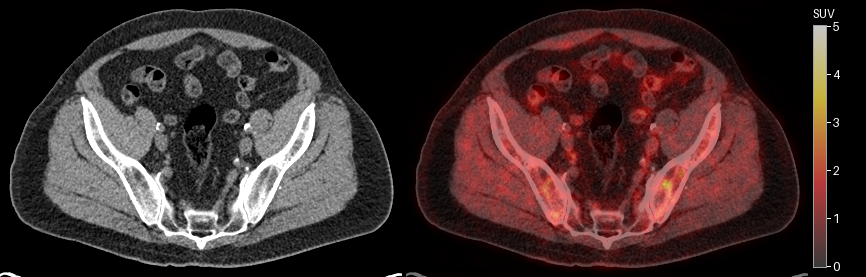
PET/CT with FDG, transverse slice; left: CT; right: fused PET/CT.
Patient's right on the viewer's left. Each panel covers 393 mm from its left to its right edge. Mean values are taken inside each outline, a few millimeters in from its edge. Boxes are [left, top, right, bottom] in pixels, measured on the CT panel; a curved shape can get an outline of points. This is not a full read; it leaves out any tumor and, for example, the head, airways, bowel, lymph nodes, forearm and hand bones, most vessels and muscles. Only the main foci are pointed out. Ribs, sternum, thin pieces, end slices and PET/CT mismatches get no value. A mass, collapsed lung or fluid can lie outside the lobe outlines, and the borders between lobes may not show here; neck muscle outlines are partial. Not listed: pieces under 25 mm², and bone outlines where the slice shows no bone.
Pelvis.
The left iliac artery is at [244, 123, 249, 131]. The right iliac artery is at [157, 123, 163, 131]. Left iliac vein: [240, 136, 252, 154]. The right iliac vein is at [155, 133, 168, 149]. The right deep back muscles are at [175, 236, 191, 243]. Left gluteus maximus outline 346,186 349,186 348,197 337,211 263,239 250,239 255,230 275,216 322,201: SUVmean about 0.7. Right gluteus maximus outline 49,184 143,224 151,230 151,239 141,239 64,211 47,191: SUVmean about 0.9. The left gluteus medius is at [277, 110, 351, 206], SUVmean about 1.1. The right gluteus medius is at outline 60,113 65,113 68,121 72,151 126,193 128,203 125,206 112,205 94,195 70,191 49,182 50,132, SUVmean about 1.2. The left gluteus minimus is at outline 324,107 334,110 334,117 319,155 299,171 289,172 290,166 312,142 317,128 315,116, SUVmean about 1.0. Right gluteus minimus, outline 72,106 79,109 83,134 89,145 111,167 114,175 90,163 76,149 67,120, SUVmean about 1.1. Left iliopsoas [249, 90, 311, 155]: SUVmean about 0.9. Right iliopsoas, [92, 95, 154, 155], SUVmean about 1.1. The left ilium is at outline 310,104 314,104 314,126 305,151 283,172 260,219 250,222 243,198 247,178 263,161 286,145 297,128 301,113, SUVmean about 1.7. Right ilium, outline 81,98 86,99 99,116 112,145 124,155 136,159 156,183 160,195 156,220 146,223 141,219 121,176 90,145, SUVmean about 1.5. The sacrum is at outline 243,181 242,206 248,221 243,231 218,235 200,248 186,235 167,235 158,226 161,189 171,207 172,222 178,227 185,229 187,226 186,210 212,212 217,216 216,225 226,226 232,219 232,206 237,202, SUVmean about 1.0.